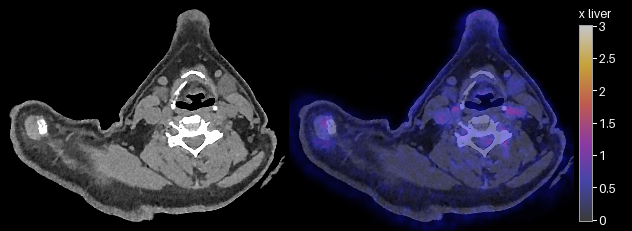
FDG PET/CT, transverse slice; left: CT; right: fused PET/CT.
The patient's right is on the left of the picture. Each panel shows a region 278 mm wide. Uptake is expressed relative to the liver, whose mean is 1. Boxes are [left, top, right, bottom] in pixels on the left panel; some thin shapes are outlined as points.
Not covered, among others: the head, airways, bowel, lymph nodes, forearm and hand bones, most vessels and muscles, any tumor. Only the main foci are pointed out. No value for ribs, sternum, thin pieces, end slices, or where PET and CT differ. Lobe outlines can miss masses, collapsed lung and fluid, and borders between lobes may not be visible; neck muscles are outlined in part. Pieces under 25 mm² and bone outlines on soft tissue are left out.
Level of the middle cervical spine.
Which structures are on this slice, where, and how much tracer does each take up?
Right clavicle: [36, 116, 54, 139]. Cervical vertebrae (parts of two levels) at [185, 116, 196, 121] and outline 210,119 213,122 207,125 207,130 212,133 219,128 219,141 208,144 199,153 201,168 194,164 193,156 184,148 178,145 168,147 168,136 164,131 171,136 177,133 177,129 168,123 174,126 180,122 196,125 200,120 207,123.